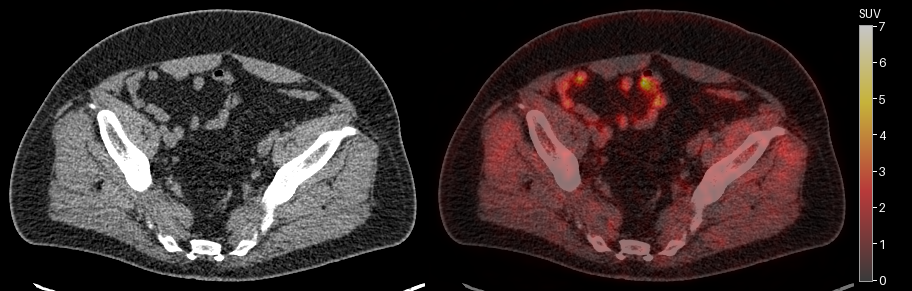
PET/CT with FDG, transverse slice; CT on the left, PET fused with CT on the right.
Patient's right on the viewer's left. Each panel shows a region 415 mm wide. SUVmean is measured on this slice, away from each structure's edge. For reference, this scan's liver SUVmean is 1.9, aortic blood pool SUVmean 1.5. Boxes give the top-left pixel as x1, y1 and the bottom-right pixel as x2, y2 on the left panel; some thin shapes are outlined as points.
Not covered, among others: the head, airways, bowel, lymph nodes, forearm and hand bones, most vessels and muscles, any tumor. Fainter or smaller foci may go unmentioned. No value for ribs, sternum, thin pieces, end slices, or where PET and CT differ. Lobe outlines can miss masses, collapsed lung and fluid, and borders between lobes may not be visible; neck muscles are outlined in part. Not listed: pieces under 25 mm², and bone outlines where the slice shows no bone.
Pelvis.
| Structure | Location | Uptake |
|---|---|---|
| left iliac artery | x1=269 y1=129 x2=278 y2=139 | - |
| right iliac artery | x1=159 y1=124 x2=166 y2=133 | - |
| left iliac vein | x1=258 y1=137 x2=271 y2=156 | - |
| right iliac vein | x1=164 y1=132 x2=177 y2=146 | - |
| left gluteus maximus | x1=250 y1=209 x2=363 y2=262 | mean SUV 0.9 |
| right gluteus maximus | outline 53,183 60,183 73,194 91,198 125,214 157,241 162,253 150,256 125,240 59,219 50,202 | mean SUV 0.8 |
| left gluteus medius | x1=290 y1=147 x2=374 y2=214 | mean SUV 1.2 |
| right gluteus medius | x1=55 y1=120 x2=128 y2=205 | mean SUV 1.3 |
| left gluteus minimus | outline 346,138 357,138 365,148 347,159 334,176 306,185 307,178 330,160 | mean SUV 1.5 |
| right gluteus minimus | outline 81,112 94,120 98,137 120,169 123,182 113,179 90,151 76,120 76,115 | mean SUV 1.2 |
| left iliopsoas muscle | x1=272 y1=112 x2=346 y2=163 | mean SUV 1.3 |
| right iliopsoas muscle | x1=95 y1=94 x2=157 y2=153 | mean SUV 1.0 |
| left iliac bone | outline 344,127 352,127 354,133 344,136 326,162 299,183 288,199 272,207 272,220 263,230 264,218 270,210 266,192 276,172 302,154 324,132 | mean SUV 1.3 |
| right iliac bone | x1=98 y1=110 x2=149 y2=191 | mean SUV 1.2 |
| sacrum | x1=187 y1=240 x2=223 y2=260 and x1=230 y1=240 x2=254 y2=254 and x1=159 y1=235 x2=182 y2=251 | mean SUV 0.9 |
Further areas of uptake in the abdomen or pelvis: x1=212 y1=78 x2=220 y2=88; SUV up to 6.3 here.